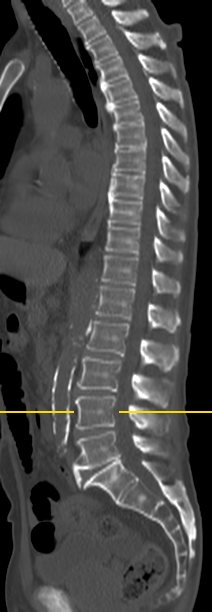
The yellow line on this side view shows where the following axial slice lies.
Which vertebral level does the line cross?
Level: L4.
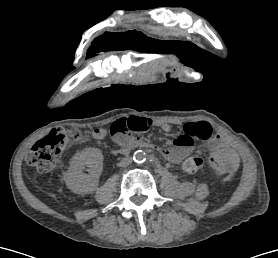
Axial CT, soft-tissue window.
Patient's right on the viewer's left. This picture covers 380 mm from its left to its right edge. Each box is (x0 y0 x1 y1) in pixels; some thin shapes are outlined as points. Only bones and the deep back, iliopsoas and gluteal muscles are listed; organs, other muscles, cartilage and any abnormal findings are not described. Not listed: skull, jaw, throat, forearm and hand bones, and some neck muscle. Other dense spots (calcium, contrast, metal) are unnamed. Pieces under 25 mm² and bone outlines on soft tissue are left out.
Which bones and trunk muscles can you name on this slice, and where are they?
| Structure | Location |
|---|---|
| part of L3 | (126 212 130 216) |
| L4 | outline 135,169 147,170 155,182 158,194 172,200 164,201 159,205 153,204 151,209 146,205 141,210 145,233 141,232 138,212 134,208 119,209 117,205 114,205 103,211 108,204 121,196 124,175 and (123 211 126 216) |
| left paraspinal muscles | (147 205 192 242) |
| right paraspinal muscles | (91 212 138 243) |
| left psoas muscle | (157 168 186 197) |
| right psoas muscle | (95 176 117 202) |